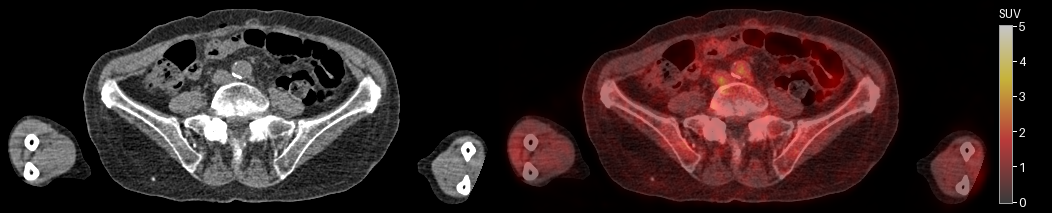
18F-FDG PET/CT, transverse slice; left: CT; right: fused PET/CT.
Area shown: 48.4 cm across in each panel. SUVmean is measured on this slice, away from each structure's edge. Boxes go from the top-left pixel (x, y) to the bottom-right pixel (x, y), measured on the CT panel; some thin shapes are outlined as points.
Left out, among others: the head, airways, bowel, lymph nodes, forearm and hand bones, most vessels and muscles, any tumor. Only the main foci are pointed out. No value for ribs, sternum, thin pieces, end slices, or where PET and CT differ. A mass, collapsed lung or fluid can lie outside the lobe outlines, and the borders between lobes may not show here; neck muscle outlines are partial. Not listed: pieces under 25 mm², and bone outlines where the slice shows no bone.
The slice passes through the pelvis.
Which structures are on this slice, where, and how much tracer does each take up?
Aorta, (233, 61) to (250, 77), mean SUV 2.1. IVC: (215, 72) to (229, 81). Left paraspinal muscles, (242, 147) to (270, 186), mean SUV 0.8. Right paraspinal muscles (201, 144) to (232, 183): mean SUV 0.9. Left gluteus medius outline (355, 113) (364, 115) (355, 126) (320, 154) (304, 160) (305, 152) (319, 136): mean SUV 0.8. Right gluteus medius, outline (119, 110) (152, 127) (169, 144) (172, 155) (168, 155) (155, 141) (121, 117), mean SUV 0.9. The left psoas muscle is at (270, 89) to (301, 114), mean SUV 0.9. Right psoas muscle (170, 90) to (203, 112): mean SUV 0.9. Left iliac bone outline (365, 76) (369, 76) (380, 89) (374, 111) (355, 112) (328, 126) (310, 141) (292, 171) (283, 178) (279, 177) (275, 159) (298, 135) (299, 122) (314, 121) (340, 109) (355, 94): mean SUV 1.3. Right iliac bone outline (107, 79) (113, 79) (128, 99) (154, 115) (175, 118) (180, 134) (190, 148) (201, 155) (194, 171) (190, 172) (182, 165) (173, 147) (157, 129) (115, 104) (107, 106) (104, 103) (101, 93): mean SUV 1.3. The sacrum is at (250, 115) to (295, 137) and (184, 115) to (224, 135) and (219, 113) to (232, 115), mean SUV 1.3. The vertebra is at (211, 82) to (264, 114) and (208, 132) to (226, 141) and (250, 133) to (261, 140), mean SUV 1.6.